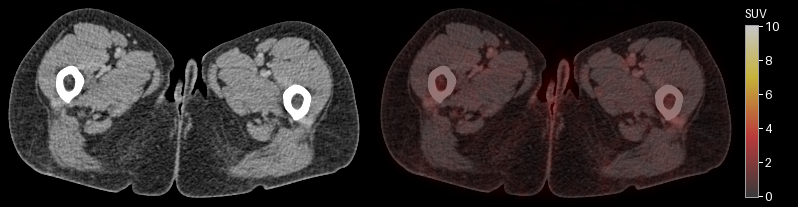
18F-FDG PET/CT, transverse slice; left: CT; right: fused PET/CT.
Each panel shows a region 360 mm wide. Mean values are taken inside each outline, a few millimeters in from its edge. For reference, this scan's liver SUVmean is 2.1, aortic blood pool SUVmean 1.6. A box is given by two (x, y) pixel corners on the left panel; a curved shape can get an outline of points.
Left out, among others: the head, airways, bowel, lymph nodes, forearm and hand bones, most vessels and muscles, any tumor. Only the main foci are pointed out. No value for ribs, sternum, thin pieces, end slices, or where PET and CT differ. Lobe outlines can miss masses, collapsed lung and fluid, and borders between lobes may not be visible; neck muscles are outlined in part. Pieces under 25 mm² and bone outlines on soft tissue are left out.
Level of the upper thighs, below the pelvic bones.
Left gluteus maximus (240, 129)-(308, 173): SUVmean 0.6. The right gluteus maximus is at (52, 117)-(93, 162), SUVmean 0.5. Left femur, (283, 84)-(310, 119), SUVmean 1.0. Right femur, (56, 65)-(83, 101), SUVmean 1.0.